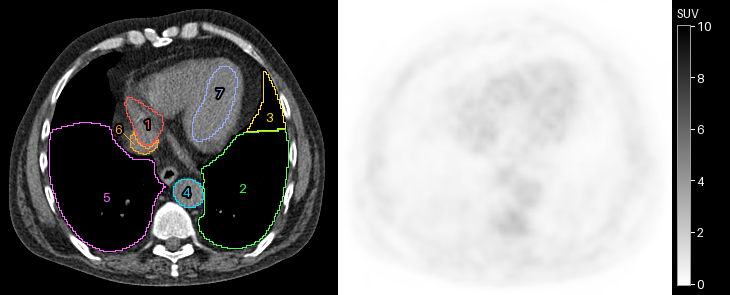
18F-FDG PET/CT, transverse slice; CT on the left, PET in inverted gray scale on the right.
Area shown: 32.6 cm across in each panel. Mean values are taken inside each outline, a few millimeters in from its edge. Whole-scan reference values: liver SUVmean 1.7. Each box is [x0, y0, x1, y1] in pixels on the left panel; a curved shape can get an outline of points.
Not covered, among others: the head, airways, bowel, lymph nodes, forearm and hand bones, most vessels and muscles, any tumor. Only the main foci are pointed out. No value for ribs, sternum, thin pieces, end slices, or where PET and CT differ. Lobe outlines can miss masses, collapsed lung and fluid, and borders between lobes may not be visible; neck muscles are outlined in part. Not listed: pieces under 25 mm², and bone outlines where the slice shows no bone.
Thoracic level.
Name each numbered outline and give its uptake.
1: right atrium, SUVmean about 1.4, below the liver
2: left lower lobe, SUVmean about 0.4, well below the liver
3: left upper lobe, SUVmean about 0.3, well below the liver
4: aorta, SUVmean about 1.6, similar to the liver
5: right lower lobe, SUVmean about 0.5, well below the liver
6: inferior vena cava
7: left ventricle, SUVmean about 1.4, below the liver
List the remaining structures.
Right middle lobe: [52, 54, 118, 128]; SUVmean about 0.4, well below the liver
Myocardium: outline 218,59 231,60 242,71 245,101 240,122 229,141 218,150 201,151 184,136 181,112 201,74; SUVmean about 1.1, below the liver
Right ventricle: [139, 59, 214, 114]; SUVmean about 1.3, below the liver
Left deep back muscles: [181, 257, 228, 275]; SUVmean about 0.9
Right deep back muscles: [124, 257, 169, 275]; SUVmean about 0.7
Sternum: [151, 33, 169, 46]
Vertebrae (parts of two levels): [153, 203, 192, 239] and [153, 248, 192, 261] and [172, 265, 177, 275]; SUVmean about 1.9
Right ribs: [52, 71, 71, 102] and [42, 120, 48, 139] and [41, 154, 46, 171] and [46, 188, 54, 211] and [72, 237, 100, 259]
Left ribs: [247, 46, 262, 62] and [281, 95, 289, 118] and [289, 143, 295, 165] and [284, 185, 292, 213] and [244, 234, 272, 256]